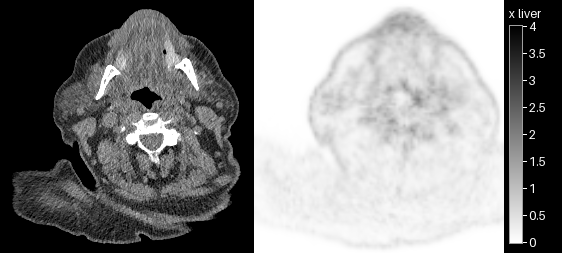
FDG PET/CT, transverse slice; CT on the left, PET in inverted gray scale on the right.
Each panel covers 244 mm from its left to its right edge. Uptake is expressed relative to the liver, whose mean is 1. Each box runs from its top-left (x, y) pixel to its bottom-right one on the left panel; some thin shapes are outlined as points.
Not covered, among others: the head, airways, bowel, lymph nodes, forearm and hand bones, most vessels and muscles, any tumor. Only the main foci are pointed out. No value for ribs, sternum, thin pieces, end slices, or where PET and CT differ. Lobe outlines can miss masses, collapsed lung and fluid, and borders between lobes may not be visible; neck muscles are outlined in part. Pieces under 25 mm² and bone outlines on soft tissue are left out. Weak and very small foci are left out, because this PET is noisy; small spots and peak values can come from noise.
Level of the upper cervical spine.
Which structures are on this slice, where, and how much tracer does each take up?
| Structure | Location |
|---|---|
| cervical vertebrae (parts of two levels) | (143, 113) to (157, 120) and outline (158, 121) (168, 121) (164, 127) (174, 130) (178, 136) (176, 143) (165, 145) (157, 154) (159, 160) (153, 161) (136, 141) (130, 143) (126, 137) (136, 130) (137, 123) (150, 127) |
There is a focus of increased uptake at the level of the upper neck, left of the midline, in front of the spine (up to 2.0 x liver), at (159, 94) to (167, 105).